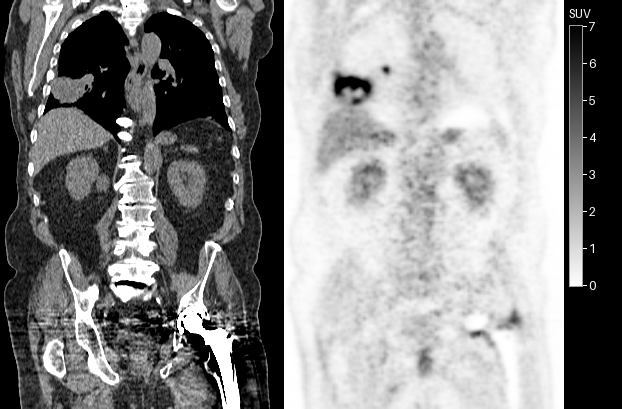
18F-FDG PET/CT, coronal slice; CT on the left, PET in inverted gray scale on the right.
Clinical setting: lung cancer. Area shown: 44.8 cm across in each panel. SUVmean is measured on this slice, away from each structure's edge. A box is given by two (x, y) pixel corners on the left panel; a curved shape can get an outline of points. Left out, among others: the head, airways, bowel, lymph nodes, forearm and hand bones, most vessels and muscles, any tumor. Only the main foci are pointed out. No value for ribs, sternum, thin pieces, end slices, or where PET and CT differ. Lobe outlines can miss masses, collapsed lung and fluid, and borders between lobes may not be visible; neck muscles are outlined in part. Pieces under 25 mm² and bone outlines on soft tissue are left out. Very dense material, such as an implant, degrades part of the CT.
The plane lies in the middle of the trunk.
Right adrenal gland at (105, 146)-(107, 151). The left kidney is at (168, 159)-(205, 207), SUVmean about 2.8, similar to the liver. Right kidney (65, 156)-(97, 200): SUVmean about 2.8, similar to the liver. Liver (31, 109)-(110, 173): SUVmean about 2.6. Left lower lobe, (153, 66)-(229, 134) and (152, 68)-(163, 78), SUVmean about 0.4, well below the liver. Right lower lobe, (59, 56)-(129, 140) and (44, 94)-(58, 112), SUVmean about 0.8, well below the liver. Left upper lobe, (144, 13)-(214, 67), SUVmean about 0.5, well below the liver. Right upper lobe (59, 11)-(126, 67): SUVmean about 0.5, well below the liver. Pancreas: (185, 146)-(197, 153). Stomach (159, 133)-(175, 145): SUVmean about 3.0, above the liver. Aorta, (141, 34)-(160, 65) and (143, 81)-(155, 127) and (144, 143)-(160, 172), SUVmean about 1.9, below the liver. Left iliac vein at (161, 287)-(165, 294). Pulmonary artery at (158, 60)-(173, 72). The left gluteus medius is at (213, 253)-(238, 310), SUVmean about 0.9. Right gluteus medius (32, 255)-(67, 340): SUVmean about 1.0. Left gluteus minimus, (204, 283)-(217, 314), SUVmean about 0.7. Right gluteus minimus: (64, 326)-(69, 335) and (70, 302)-(72, 312). Left psoas, (154, 206)-(176, 265), SUVmean about 0.8. The left iliopsoas is at (173, 253)-(205, 295), SUVmean about 1.0. Right psoas (100, 199)-(115, 250): SUVmean about 1.0. The right iliopsoas is at (70, 259)-(86, 288), SUVmean about 0.9. Left hip bone, outline (207, 240) (212, 240) (219, 246) (220, 250) (217, 250) (214, 255) (214, 260) (207, 272) (202, 289) (201, 301) (206, 310) (204, 316) (201, 316) (200, 312) (196, 312) (185, 317) (181, 332) (182, 346) (174, 350) (174, 323) (177, 320) (180, 300) (201, 280) (206, 271) (205, 242), SUVmean about 1.1. Left inferior pubic (ischiopubic) ramus and ischium: (160, 362)-(170, 378). The right ilium, acetabulum and ischium are at outline (61, 248) (66, 251) (69, 257) (67, 271) (71, 282) (80, 291) (89, 289) (94, 295) (90, 316) (97, 330) (104, 357) (109, 367) (118, 375) (118, 382) (115, 384) (105, 382) (97, 372) (92, 372) (89, 369) (87, 363) (88, 355) (77, 344) (74, 331) (75, 304) (72, 289) (65, 277) (58, 254), SUVmean about 1.0. Sacrum: (112, 285)-(140, 297) and (90, 285)-(97, 294). The left clavicle is at (184, 0)-(189, 1). Right clavicle at (81, 0)-(87, 1). The left femur is at outline (187, 313) (201, 315) (201, 325) (207, 330) (225, 328) (226, 335) (232, 336) (229, 355) (231, 369) (234, 371) (236, 379) (239, 408) (223, 408) (218, 383) (213, 374) (213, 371) (219, 372) (216, 358) (212, 349) (208, 344) (205, 344) (198, 333) (190, 333) (183, 327) (183, 319), SUVmean about 0.2 outside the focus. Right femur (43, 340)-(64, 378): SUVmean about 0.5. Left humerus, (216, 0)-(236, 10), SUVmean about 0.6. The right humerus is at (44, 0)-(61, 5). The right scapula is at outline (61, 2) (60, 14) (47, 34) (38, 54) (31, 95) (29, 95) (29, 81) (33, 74) (35, 58) (45, 27) (46, 15) (43, 10) (43, 4) (57, 6) and (72, 0)-(80, 7), SUVmean about 1.0. Vertebrae (parts of 12 levels) (120, 0)-(143, 8) and (121, 8)-(140, 20) and (125, 23)-(137, 31) and (119, 118)-(130, 123) and (117, 120)-(130, 127) and (119, 133)-(129, 140) and (123, 156)-(134, 158) and (115, 161)-(146, 188) and (119, 182)-(154, 202) and (117, 204)-(154, 224) and (119, 225)-(154, 245) and (114, 244)-(124, 254) and (129, 244)-(151, 254) and outline (131, 253) (132, 253) (132, 254) (134, 255) (135, 257) (139, 257) (139, 258) (140, 259) (142, 259) (143, 261) (151, 261) (151, 262) (153, 263) (154, 265) (156, 265) (153, 265) (152, 264) (142, 264) (141, 262) (124, 262) (124, 259) (125, 259) (126, 257) (130, 257) (131, 256) and (109, 265)-(158, 284): SUVmean about 2.2. Right ribs at (92, 4)-(116, 12) and (72, 21)-(81, 27) and (60, 32)-(67, 38) and (53, 45)-(59, 53) and (51, 58)-(55, 67) and (47, 71)-(52, 82) and (43, 86)-(49, 97) and (37, 105)-(43, 115) and (31, 129)-(36, 143) and (28, 163)-(32, 175) and (34, 195)-(38, 203). The left ribs are at (168, 9)-(179, 14) and (193, 21)-(201, 25) and (206, 34)-(212, 38) and (212, 45)-(218, 53) and (215, 62)-(220, 70) and (219, 77)-(225, 87) and (223, 96)-(229, 106) and (227, 118)-(234, 130) and (233, 146)-(238, 157) and (233, 174)-(237, 183) and (227, 199)-(231, 209).
On PET there is increased uptake at (176, 178)-(179, 181), in or next to the left kidney (peak SUV 4.4 in this picture). On PET there is increased uptake at (79, 167)-(88, 172) and (79, 186)-(82, 187), in or next to the right kidney (brightest of these: peak SUV 4.8 in this picture).
An area of increased uptake lies in the chest, right of the midline, next to the right lower lobe, covering (49, 73)-(87, 97); peak over SUV 7, where the scale ends. A focus of increased uptake lies in the right lung field, in or next to the right lower lobe, at (98, 68)-(104, 72); peak SUV 6.4 in this picture. A focus of increased uptake lies in the chest, right of the midline, next to the right lower lobe, at (67, 98)-(79, 104); peak SUV 6.4 in this picture. There is a focus of increased uptake at the edge of the left femur (peak SUV 5.6 in this picture), at (188, 332)-(196, 335).
There is increased uptake outside the named organs at (136, 356)-(142, 363) (peak SUV 4.5 in this picture). Uptake is also increased at (226, 315)-(233, 322) (peak SUV 5.2 in this picture).